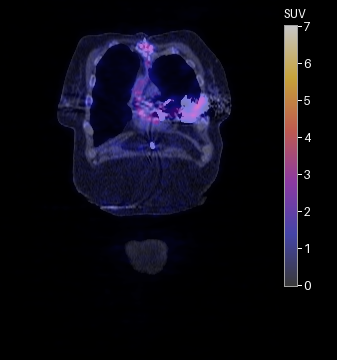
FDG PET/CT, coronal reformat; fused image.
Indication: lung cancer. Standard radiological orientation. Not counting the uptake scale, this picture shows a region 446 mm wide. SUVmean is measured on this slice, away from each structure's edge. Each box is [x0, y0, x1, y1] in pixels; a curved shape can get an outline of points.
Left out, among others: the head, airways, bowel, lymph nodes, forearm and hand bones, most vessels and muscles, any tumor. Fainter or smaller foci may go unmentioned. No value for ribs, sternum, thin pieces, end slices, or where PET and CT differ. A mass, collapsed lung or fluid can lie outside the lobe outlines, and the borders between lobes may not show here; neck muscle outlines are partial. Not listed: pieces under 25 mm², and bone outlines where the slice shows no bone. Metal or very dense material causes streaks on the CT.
The plane lies in the front part of the trunk.
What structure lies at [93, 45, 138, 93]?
Upper lobe of the right lung, mean SUV 0.3.
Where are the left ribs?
At [196, 77, 202, 85] and [200, 96, 205, 102].
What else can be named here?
Right ribs: [109, 41, 115, 46] and [94, 56, 100, 65] and [90, 75, 95, 85] and [85, 97, 91, 104]
Upper lobe of the left lung: [150, 56, 199, 108]; mean SUV 0.4
Middle lobe of the right lung: [90, 82, 131, 143]; mean SUV 0.3
Right ventricle: [134, 88, 157, 125]; mean SUV 1.9